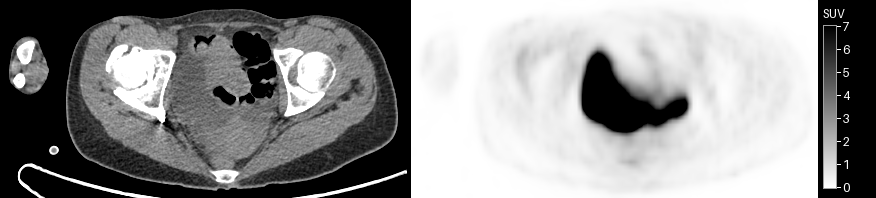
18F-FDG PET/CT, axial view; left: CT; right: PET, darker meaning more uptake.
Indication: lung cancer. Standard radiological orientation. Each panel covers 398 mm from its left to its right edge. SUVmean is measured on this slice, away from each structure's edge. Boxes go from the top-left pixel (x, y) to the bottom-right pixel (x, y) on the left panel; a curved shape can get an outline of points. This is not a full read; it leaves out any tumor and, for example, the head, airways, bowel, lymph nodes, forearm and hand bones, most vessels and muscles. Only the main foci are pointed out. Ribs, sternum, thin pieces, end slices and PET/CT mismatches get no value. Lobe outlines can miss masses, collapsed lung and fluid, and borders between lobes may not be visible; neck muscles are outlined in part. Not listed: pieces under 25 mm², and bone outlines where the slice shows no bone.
Pelvic level.
[{"structure": "urinary bladder", "location": "(173, 57) to (223, 122)", "uptake": "peak above SUV 7, the top of the scale"}, {"structure": "left external iliac or femoral artery", "location": "(286, 28) to (294, 37)"}, {"structure": "right external iliac or femoral artery", "location": "(161, 30) to (168, 37)"}, {"structure": "left external iliac or femoral vein", "location": "(278, 31) to (288, 43)"}, {"structure": "right external iliac or femoral vein", "location": "(167, 35) to (177, 46)"}, {"structure": "left gluteus maximus", "location": "outline (366, 99) (369, 102) (366, 114) (336, 137) (279, 166) (269, 169) (256, 166) (258, 156) (289, 128)", "uptake": "SUVmean 0.5"}, {"structure": "right gluteus maximus", "location": "outline (89, 101) (145, 122) (174, 139) (199, 162) (200, 171) (187, 171) (161, 163) (119, 141) (99, 123) (90, 110)", "uptake": "SUVmean 0.5"}, {"structure": "left gluteus medius", "location": "(341, 67) to (368, 106)", "uptake": "SUVmean 0.5"}, {"structure": "right gluteus medius", "location": "(81, 42) to (111, 106)", "uptake": "SUVmean 0.5"}, {"structure": "left gluteus minimus", "location": "(329, 59) to (352, 100)"}, {"structure": "right gluteus minimus", "location": "outline (104, 41) (103, 69) (118, 101) (110, 97) (98, 78) (96, 64) (98, 63) (99, 47)"}, {"structure": "left iliopsoas", "location": "(289, 25) to (325, 47)", "uptake": "SUVmean 0.6"}, {"structure": "right iliopsoas", "location": "(127, 21) to (165, 47)", "uptake": "SUVmean 0.7"}, {"structure": "left hip bone around the acetabulum", "location": "(273, 47) to (324, 116)", "uptake": "SUVmean 0.7"}, {"structure": "right ilium and acetabulum", "location": "(108, 46) to (175, 117)", "uptake": "SUVmean 0.8"}, {"structure": "coccyx or lowest sacrum", "location": "(211, 170) to (236, 182)"}, {"structure": "left femur", "location": "(296, 51) to (335, 91)", "uptake": "SUVmean 0.3"}, {"structure": "right femur", "location": "(106, 53) to (145, 89)", "uptake": "SUVmean 0.5"}]
On PET there is increased uptake at (170, 50) to (258, 134), in or next to the urinary bladder (peak above SUV 7, the top of the scale).
Further areas of uptake in the abdomen or pelvis: (255, 95) to (277, 120); peak above SUV 7, the top of the scale.